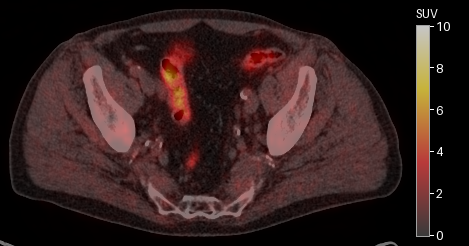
[18F]FDG PET/CT, transverse slice; PET fused with CT.
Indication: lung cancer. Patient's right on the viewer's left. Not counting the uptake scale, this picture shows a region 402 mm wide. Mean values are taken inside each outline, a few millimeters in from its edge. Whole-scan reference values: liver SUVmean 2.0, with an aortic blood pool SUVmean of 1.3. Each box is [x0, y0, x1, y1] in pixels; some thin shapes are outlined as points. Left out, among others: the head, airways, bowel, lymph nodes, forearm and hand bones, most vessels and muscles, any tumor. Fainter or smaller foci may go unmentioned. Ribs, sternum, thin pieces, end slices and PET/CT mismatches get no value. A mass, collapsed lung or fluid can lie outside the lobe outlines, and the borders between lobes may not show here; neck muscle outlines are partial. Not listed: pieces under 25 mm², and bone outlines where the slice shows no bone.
The slice passes through the pelvis.
[{"structure": "left external iliac artery", "location": "[241, 89, 250, 97]"}, {"structure": "right external iliac artery", "location": "[129, 66, 143, 76]"}, {"structure": "left external iliac vein", "location": "[244, 94, 259, 113]"}, {"structure": "right external iliac vein", "location": "[140, 75, 154, 94]"}, {"structure": "left gluteus maximus", "location": "outline 372,152 377,152 382,160 382,176 376,184 309,194 256,218 249,218 246,214 249,206 295,172 320,168 345,158 365,157", "uptake": "SUVmean 0.8"}, {"structure": "right gluteus maximus", "location": "outline 29,138 51,154 133,189 150,203 153,218 110,202 41,184 27,165 26,143", "uptake": "SUVmean 0.8"}, {"structure": "left gluteus medius", "location": "[289, 69, 377, 167]", "uptake": "SUVmean 0.9"}, {"structure": "right gluteus medius", "location": "[29, 69, 83, 156] and [95, 158, 105, 164]", "uptake": "SUVmean 0.8"}, {"structure": "left gluteus minimus", "location": "[303, 66, 336, 144]", "uptake": "SUVmean 1.0"}, {"structure": "right gluteus minimus", "location": "outline 66,65 73,66 79,75 83,107 105,145 89,139 67,108 63,88 63,68", "uptake": "SUVmean 1.0"}, {"structure": "left iliopsoas", "location": "[258, 48, 313, 110]", "uptake": "SUVmean 1.2"}, {"structure": "right iliopsoas", "location": "outline 84,49 97,52 118,71 133,78 140,92 136,107 131,110 121,107 107,88 101,69 84,61", "uptake": "SUVmean 0.9"}, {"structure": "left ilium", "location": "[268, 66, 316, 154]", "uptake": "SUVmean 1.4"}, {"structure": "right ilium", "location": "[83, 66, 134, 151]", "uptake": "SUVmean 1.4"}, {"structure": "sacrum", "location": "[148, 183, 253, 218]", "uptake": "SUVmean 0.8"}]
There is increased uptake outside the named organs at [163, 63, 187, 114] (peak SUV 6.4 in this picture).